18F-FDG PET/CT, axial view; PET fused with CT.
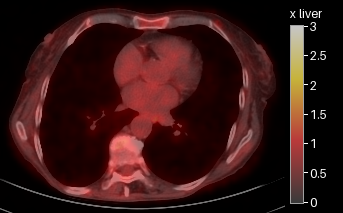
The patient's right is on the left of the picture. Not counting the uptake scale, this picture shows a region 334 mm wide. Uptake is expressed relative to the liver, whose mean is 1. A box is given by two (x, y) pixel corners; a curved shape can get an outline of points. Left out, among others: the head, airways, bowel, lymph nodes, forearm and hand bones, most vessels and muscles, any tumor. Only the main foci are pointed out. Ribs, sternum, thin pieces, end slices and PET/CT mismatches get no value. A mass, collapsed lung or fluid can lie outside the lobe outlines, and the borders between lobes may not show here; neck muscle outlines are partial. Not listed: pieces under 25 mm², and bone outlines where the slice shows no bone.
The slice passes through the chest.
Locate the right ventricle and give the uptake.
At (151, 38)-(191, 67); mean uptake 0.7 times the liver's.
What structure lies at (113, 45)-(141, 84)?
Right atrium, mean uptake 0.8 times the liver's.
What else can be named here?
Right lower lobe: (40, 96)-(137, 185); mean uptake 0.3 times the liver's
Left deep back muscles: (131, 183)-(157, 194)
Aorta: (130, 115)-(151, 136) and (143, 60)-(162, 80); mean uptake 0.8 times the liver's
Left atrium: (123, 82)-(175, 112); mean uptake 0.8 times the liver's
Left ribs: (209, 23)-(229, 41) and (242, 71)-(247, 87) and (239, 92)-(243, 108) and (227, 124)-(235, 148) and (140, 159)-(147, 171) and (174, 177)-(205, 189)
Right scapula: (16, 122)-(25, 140)
Left upper lobe: (164, 25)-(242, 131); mean uptake 0.2 times the liver's
Myocardium: (171, 63)-(198, 87)
Left scapula: (227, 130)-(251, 162)
Right ribs: (66, 20)-(89, 47) and (41, 77)-(48, 99) and (36, 107)-(40, 125) and (35, 136)-(42, 162) and (66, 187)-(89, 193)
Sternum: (133, 17)-(167, 28)
Vertebrae (parts of three levels): (111, 136)-(139, 149) and (111, 154)-(138, 165) and outline (138, 172) (148, 178) (151, 185) (135, 179) (129, 182) (119, 180) (105, 189) (102, 188) (102, 184) (114, 174) (129, 177) and (125, 187)-(128, 195)
Right middle lobe: (44, 23)-(140, 107); mean uptake 0.2 times the liver's
Left lower lobe: (143, 110)-(229, 182); mean uptake 0.3 times the liver's
Right deep back muscles: (97, 184)-(122, 198)